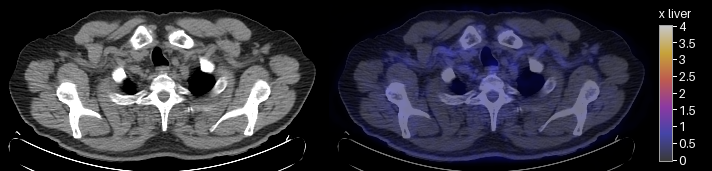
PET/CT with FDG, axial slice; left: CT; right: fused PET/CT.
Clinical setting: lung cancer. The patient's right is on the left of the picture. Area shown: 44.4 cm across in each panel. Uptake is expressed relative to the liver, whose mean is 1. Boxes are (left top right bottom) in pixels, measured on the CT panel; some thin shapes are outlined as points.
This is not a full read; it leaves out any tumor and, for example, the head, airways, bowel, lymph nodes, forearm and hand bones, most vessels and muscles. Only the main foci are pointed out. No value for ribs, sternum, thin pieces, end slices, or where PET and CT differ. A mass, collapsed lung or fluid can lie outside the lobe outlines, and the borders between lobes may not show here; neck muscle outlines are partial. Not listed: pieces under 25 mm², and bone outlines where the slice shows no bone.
Lower neck and top of the chest.
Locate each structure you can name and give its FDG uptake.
On this slice:
- Left upper lobe: (189 71 212 95)
- Right upper lobe: (125 81 133 93)
- Left thyroid lobe: (164 44 168 48)
- Right thyroid lobe: (150 42 157 47)
- Left deep back muscles: (169 105 187 129); mean uptake 0.3 times the liver's
- Right deep back muscles: (137 105 159 130); mean uptake 0.3 times the liver's
- Left clavicle: (169 31 194 47); mean uptake 0.3 times the liver's
- Right clavicle: (129 27 151 48); mean uptake 0.4 times the liver's
- Right humerus: (61 82 70 86)
- Left scapula: outline 257,80 263,80 269,86 270,91 267,98 256,107 257,118 252,133 246,134 248,118 245,114 223,117 243,106; mean uptake 0.3 times the liver's
- Right scapula: outline 70,84 76,86 78,97 83,105 98,115 84,114 78,119 79,137 73,135 69,121 70,107 57,95 60,87; mean uptake 0.4 times the liver's
- Vertebrae (parts of two levels): (151 75 173 90) and outline 168,89 172,89 184,99 175,102 168,110 164,130 159,108 153,103 138,103 155,91 157,91 157,99 165,103 170,98
- Right ribs: (113 65 125 81) and (112 91 146 104)
- Left ribs: (200 55 212 72) and (213 78 226 93) and (178 87 186 92)